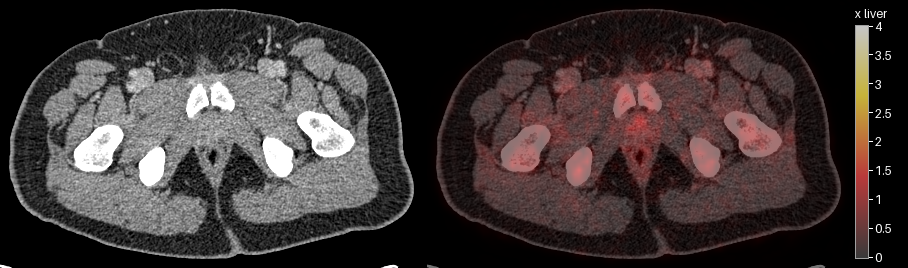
PET/CT with FDG, transverse slice; CT on the left, PET fused with CT on the right.
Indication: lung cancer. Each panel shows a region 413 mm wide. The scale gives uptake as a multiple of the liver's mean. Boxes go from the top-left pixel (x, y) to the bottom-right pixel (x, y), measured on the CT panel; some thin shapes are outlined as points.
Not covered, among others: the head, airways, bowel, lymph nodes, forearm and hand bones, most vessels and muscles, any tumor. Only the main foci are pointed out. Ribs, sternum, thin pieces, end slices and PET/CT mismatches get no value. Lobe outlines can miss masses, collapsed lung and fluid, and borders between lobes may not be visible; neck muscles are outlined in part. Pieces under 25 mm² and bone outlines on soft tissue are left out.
Pelvis.
Left femoral vein at (260, 61) to (270, 72). Right femoral vein at (137, 70) to (152, 86). Left gluteus maximus, (237, 157) to (373, 221), about 0.2 x liver. Right gluteus maximus (53, 170) to (201, 232): about 0.2 x liver. Left iliopsoas muscle (293, 74) to (316, 106): about 0.3 x liver. Right iliopsoas muscle, (99, 88) to (124, 120), about 0.3 x liver. The left ischium is at (263, 137) to (292, 176), about 0.6 x liver. Left body of the pubic bone, (211, 79) to (233, 110), about 0.8 x liver. The right ischium is at (139, 147) to (164, 186), about 0.7 x liver. Right body of the pubic bone (186, 82) to (207, 116): about 0.9 x liver. The left femur is at (297, 111) to (353, 156), about 0.7 x liver. The right femur is at (74, 124) to (123, 171), about 0.6 x liver.